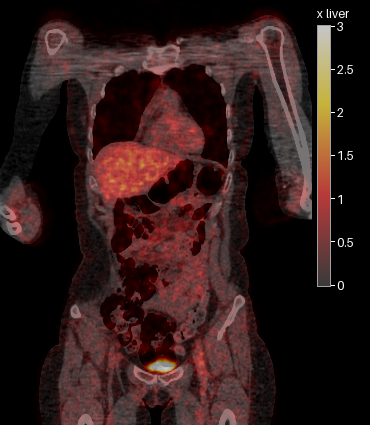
PET/CT with FDG, coronal reformat; fused image.
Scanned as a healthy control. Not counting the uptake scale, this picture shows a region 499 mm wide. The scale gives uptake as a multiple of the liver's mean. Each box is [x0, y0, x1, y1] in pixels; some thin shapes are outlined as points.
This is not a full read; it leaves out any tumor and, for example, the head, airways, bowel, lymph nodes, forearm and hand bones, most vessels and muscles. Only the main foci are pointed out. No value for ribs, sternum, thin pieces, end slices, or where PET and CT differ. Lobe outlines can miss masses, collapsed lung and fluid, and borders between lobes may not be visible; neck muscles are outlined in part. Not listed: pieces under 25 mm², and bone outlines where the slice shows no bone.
The plane lies in the front part of the trunk.
Liver, [94, 142, 183, 209], here 1.1 times the whole liver's mean. Lower lobe of the left lung [202, 126, 228, 165]: about 0.2 x liver. The lower lobe of the right lung is at [93, 144, 104, 157]. Middle lobe of the right lung [93, 101, 144, 144]: about 0.2 x liver. The upper lobe of the left lung is at [166, 67, 224, 146], about 0.1 x liver. Upper lobe of the right lung, [104, 75, 158, 106], about 0.2 x liver. Stomach with its contents, [138, 160, 200, 206], about 0.2 x liver. Heart muscle at outline 181,114 192,117 203,130 203,148 196,153 188,153 183,150 174,137 173,125. Right atrium: [138, 108, 148, 132]. The left ventricle is at [180, 120, 201, 150], about 0.7 x liver. Right ventricle, [145, 91, 184, 153], about 0.5 x liver. Left external iliac or femoral artery: [196, 339, 201, 352]. The left femoral artery is at [200, 362, 206, 374]. Right external iliac or femoral artery: [108, 344, 114, 370]. Left external iliac or femoral vein at [193, 346, 201, 371]. Right external iliac or femoral vein: [113, 352, 118, 367]. Left gluteus medius at [238, 325, 246, 340]. Left gluteus minimus at [233, 314, 240, 324] and [229, 331, 232, 340]. Left iliopsoas muscle [202, 312, 224, 374]: about 0.4 x liver. The right iliopsoas muscle is at [88, 324, 106, 365], about 0.3 x liver. Left iliac bone, outline 237,295 243,297 243,304 237,309 234,317 224,328 221,338 218,340 218,331 229,317, about 0.3 x liver. Left pubis, [158, 366, 182, 386], about 0.5 x liver. The right pubis is at [133, 366, 156, 384], about 0.4 x liver. Right iliac bone: [70, 305, 79, 317]. The left femur is at [218, 409, 235, 424], about 0.3 x liver. Right femur, [77, 413, 92, 424], about 0.3 x liver. Left humerus, outline 268,25 280,29 282,34 282,62 296,115 306,141 310,176 309,198 311,210 309,211 303,210 300,206 303,190 303,170 296,144 272,81 266,54 257,41 257,35 261,29, about 0.2 x liver. Right humerus [45, 29, 66, 55]: about 0.3 x liver. Sternum: [143, 45, 178, 74]. Right ribs at [115, 66, 121, 72] and [100, 85, 104, 96] and [91, 104, 95, 116] and [88, 127, 92, 140] and [87, 149, 91, 160] and [89, 176, 95, 187]. The left ribs are at [206, 66, 210, 72] and [220, 84, 224, 93] and [226, 104, 229, 116] and [227, 129, 231, 141] and [228, 151, 232, 163] and [224, 173, 231, 190].
There is also increased uptake at [148, 361, 174, 371] (peak above the display maximum of 3 x liver).